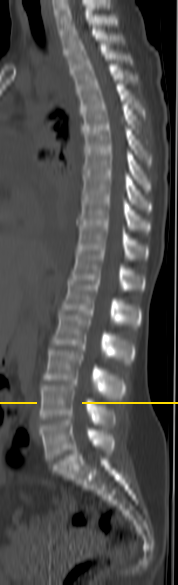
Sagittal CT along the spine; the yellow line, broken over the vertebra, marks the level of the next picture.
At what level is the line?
The line runs through the body of L4.
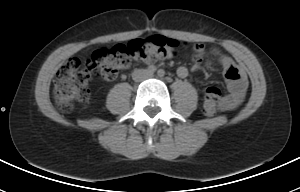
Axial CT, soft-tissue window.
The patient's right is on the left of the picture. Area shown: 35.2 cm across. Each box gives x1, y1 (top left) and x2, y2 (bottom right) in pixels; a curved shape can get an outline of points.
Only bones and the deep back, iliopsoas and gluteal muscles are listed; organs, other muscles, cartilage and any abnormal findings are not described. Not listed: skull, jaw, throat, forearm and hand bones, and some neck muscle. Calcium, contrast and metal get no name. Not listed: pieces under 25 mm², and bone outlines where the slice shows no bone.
[{"structure": "L4 vertebra", "location": "x1=120 y1=79 x2=184 y2=125"}, {"structure": "left deep back muscles", "location": "x1=156 y1=124 x2=203 y2=158"}, {"structure": "right deep back muscles", "location": "x1=100 y1=124 x2=146 y2=157"}, {"structure": "left psoas", "location": "x1=172 y1=81 x2=195 y2=115"}, {"structure": "right psoas", "location": "x1=107 y1=83 x2=132 y2=113"}]